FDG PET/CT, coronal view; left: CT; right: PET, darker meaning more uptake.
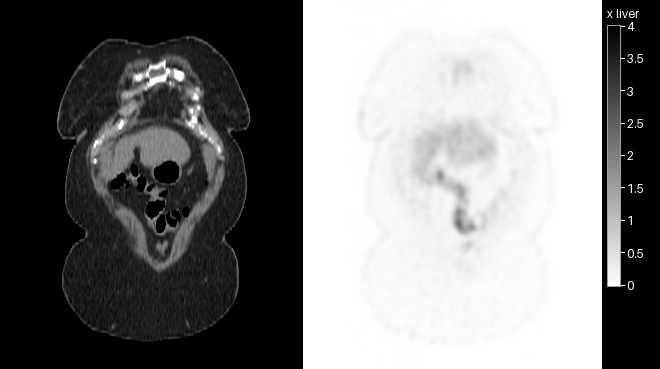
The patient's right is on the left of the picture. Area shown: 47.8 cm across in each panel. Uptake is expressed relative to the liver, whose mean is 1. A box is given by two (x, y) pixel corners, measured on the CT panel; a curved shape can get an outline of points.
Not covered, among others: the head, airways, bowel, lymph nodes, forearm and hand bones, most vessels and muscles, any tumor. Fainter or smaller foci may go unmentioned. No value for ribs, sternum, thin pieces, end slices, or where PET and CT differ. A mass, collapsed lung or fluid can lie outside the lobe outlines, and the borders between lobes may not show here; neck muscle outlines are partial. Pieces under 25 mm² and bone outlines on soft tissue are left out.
The plane lies in the front part of the trunk.
[{"structure": "liver", "location": "(105, 128)-(190, 180)", "uptake": "here 0.8 times the whole liver's mean"}, {"structure": "stomach", "location": "(152, 159)-(181, 183)", "uptake": "mean uptake 0.2 times the liver's"}, {"structure": "sternum", "location": "(147, 63)-(168, 87)"}]
Further areas of uptake in the abdomen or pelvis: (153, 219)-(158, 227); peak uptake 2.4 times the liver's mean.